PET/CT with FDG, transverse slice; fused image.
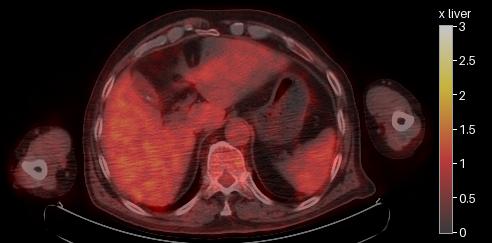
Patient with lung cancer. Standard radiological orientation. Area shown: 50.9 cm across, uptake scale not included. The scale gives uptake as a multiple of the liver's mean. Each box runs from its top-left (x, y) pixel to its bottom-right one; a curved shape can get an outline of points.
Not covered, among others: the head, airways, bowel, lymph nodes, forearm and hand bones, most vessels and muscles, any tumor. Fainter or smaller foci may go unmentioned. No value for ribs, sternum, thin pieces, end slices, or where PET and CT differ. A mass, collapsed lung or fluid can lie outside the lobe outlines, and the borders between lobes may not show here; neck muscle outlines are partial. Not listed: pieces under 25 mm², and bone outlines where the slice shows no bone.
Level of the lung bases and upper abdomen.
Gallbladder, (132, 71) to (156, 103), mean uptake 0.6 times the liver's. Liver, (102, 38) to (287, 205), mean uptake on this slice 1.0 times the whole liver's mean. Left lower lobe: (255, 175) to (273, 197). The right lower lobe is at outline (198, 172) (197, 187) (192, 197) (181, 206) (164, 210) (167, 206) (172, 206) (178, 202) (188, 192). The spleen is at (275, 127) to (333, 193), mean uptake 0.9 times the liver's. Stomach (251, 71) to (309, 143): mean uptake 0.3 times the liver's. Aorta, (225, 118) to (248, 144), mean uptake 0.8 times the liver's. The inferior vena cava is at (192, 122) to (204, 130). Portal and splenic vein at (165, 103) to (187, 120). Left deep back muscles (232, 198) to (274, 219): mean uptake 0.3 times the liver's. Right deep back muscles, (183, 198) to (219, 223), mean uptake 0.4 times the liver's. The left humerus is at (392, 111) to (413, 130), mean uptake 0.2 times the liver's. Right humerus, (22, 160) to (46, 179), mean uptake 0.2 times the liver's. Sternum: (209, 29) to (215, 34). Vertebrae (parts of two levels), (205, 142) to (251, 198) and (221, 202) to (230, 215), mean uptake 1.0 times the liver's. Right ribs: (102, 77) to (113, 97) and (95, 118) to (101, 139) and (99, 156) to (109, 178) and (204, 177) to (207, 183) and (176, 193) to (200, 215) and (123, 201) to (147, 215). Left ribs: (298, 48) to (311, 60) and (327, 72) to (340, 94) and (338, 111) to (344, 133) and (331, 155) to (340, 179) and outline (248, 174) (256, 188) (270, 200) (270, 203) (265, 203) (258, 198) (246, 184) (245, 181) and (295, 197) to (319, 210).